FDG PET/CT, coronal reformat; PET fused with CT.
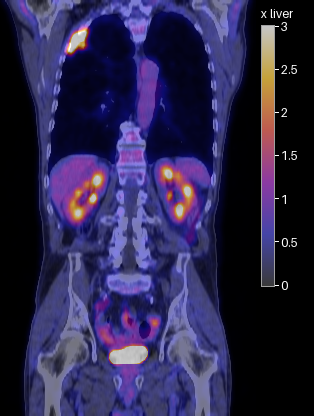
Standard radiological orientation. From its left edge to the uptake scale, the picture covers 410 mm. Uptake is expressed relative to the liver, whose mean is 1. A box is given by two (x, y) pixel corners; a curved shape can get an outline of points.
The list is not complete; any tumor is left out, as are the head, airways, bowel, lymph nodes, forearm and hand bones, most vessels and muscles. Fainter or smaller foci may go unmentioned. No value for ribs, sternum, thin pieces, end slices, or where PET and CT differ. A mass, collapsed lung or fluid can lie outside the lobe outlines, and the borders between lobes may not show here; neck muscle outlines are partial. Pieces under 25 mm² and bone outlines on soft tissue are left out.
The plane lies in the back part of the trunk.
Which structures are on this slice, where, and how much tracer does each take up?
The bladder is at (110, 347)-(119, 356) and (135, 347)-(144, 352), peak above the display maximum of 3 x liver. Left kidney (154, 166)-(196, 221): about 1.9 x liver. The right kidney is at (62, 163)-(108, 221), about 1.7 x liver. Liver, (51, 156)-(96, 215), mean uptake on this slice 1.0 times the whole liver's mean. Lower lobe of the left lung, (147, 75)-(212, 171), about 0.2 x liver. Lower lobe of the right lung (49, 72)-(135, 171): about 0.2 x liver. The middle lobe of the right lung is at (59, 97)-(62, 99). Upper lobe of the left lung (145, 13)-(210, 87): about 0.2 x liver. Upper lobe of the right lung (59, 16)-(135, 96): about 0.2 x liver. Spleen, (176, 156)-(209, 187) and (156, 156)-(172, 165), about 1.0 x liver. The aorta is at (137, 59)-(158, 127), about 0.9 x liver. Left paraspinal muscles at (145, 0)-(151, 2). Right paraspinal muscles: (114, 0)-(126, 2). The left gluteus medius is at (188, 266)-(221, 346), about 0.4 x liver. The right gluteus medius is at outline (65, 260) (68, 260) (69, 265) (66, 272) (66, 284) (61, 306) (53, 322) (50, 334) (42, 341) (39, 352) (31, 352) (30, 341) (34, 325) (40, 315) (45, 297) (48, 296) (48, 291), about 0.3 x liver. The left gluteus minimus is at outline (187, 300) (190, 300) (190, 306) (199, 331) (209, 344) (208, 349) (203, 346) (197, 335) (192, 331) (186, 315). Right gluteus minimus, outline (66, 297) (68, 300) (68, 315) (64, 327) (56, 340) (47, 349) (43, 349) (53, 334), about 0.3 x liver. Left iliacus muscle: (172, 272)-(180, 296). Left iliopsoas muscle at (188, 382)-(193, 390). Right iliacus muscle at (74, 269)-(88, 302). Right psoas muscle at outline (112, 178) (114, 181) (113, 193) (109, 200) (108, 212) (106, 212) (105, 215) (100, 215) (104, 203) (106, 203) (108, 199). Right iliopsoas muscle at (62, 378)-(68, 387). Left iliac bone and acetabulum, outline (178, 253) (190, 253) (186, 266) (187, 296) (185, 300) (185, 315) (195, 337) (194, 340) (186, 340) (185, 337) (179, 337) (171, 346) (164, 346) (163, 359) (160, 362) (158, 357) (161, 341) (167, 327) (171, 303) (181, 293) (184, 284) (183, 275) (177, 271), about 0.3 x liver. Left pubis: (135, 375)-(143, 390). Right iliac bone and acetabulum outline (68, 253) (79, 253) (79, 268) (73, 275) (72, 287) (86, 310) (88, 324) (94, 338) (95, 362) (92, 359) (92, 350) (87, 349) (83, 343) (78, 343) (77, 340) (64, 340) (61, 337) (67, 324) (70, 309) (68, 293) (70, 263): about 0.3 x liver. Right pubis at (113, 375)-(121, 390). Sacrum (107, 275)-(150, 293): about 0.7 x liver. Right clavicle at (72, 0)-(79, 2). Left femur (167, 335)-(217, 415): about 0.2 x liver. The right femur is at (37, 335)-(88, 415), about 0.1 x liver. The left humerus is at (218, 0)-(232, 5). The right humerus is at (26, 0)-(51, 15), about 0.1 x liver. Left scapula, (192, 0)-(227, 43), about 0.3 x liver. The right scapula is at outline (52, 0) (71, 0) (72, 5) (71, 8) (59, 9) (47, 40) (45, 34) (43, 33) (42, 37) (40, 33) (37, 16) (46, 15) and (38, 84)-(39, 90), about 0.3 x liver. Vertebrae (parts of 11 levels) (129, 0)-(141, 5) and (111, 3)-(130, 15) and (140, 6)-(151, 12) and (129, 19)-(139, 24) and (131, 22)-(146, 40) and (123, 122)-(130, 127) and (119, 128)-(143, 143) and (117, 147)-(145, 165) and (117, 169)-(144, 184) and (116, 191)-(122, 202) and (137, 191)-(146, 202) and outline (118, 206) (121, 206) (123, 215) (127, 219) (126, 227) (121, 231) (121, 237) (117, 221) (113, 221) (112, 224) (100, 221) (103, 216) (113, 216) (117, 212) and outline (139, 206) (142, 206) (142, 209) (150, 219) (153, 216) (157, 216) (160, 219) (160, 224) (150, 224) (149, 221) (142, 221) (140, 237) (136, 237) (132, 219) (137, 218) and (110, 228)-(125, 252) and (133, 228)-(146, 252) and (100, 247)-(121, 268) and (136, 247)-(155, 265): about 0.8 x liver. The right ribs are at (102, 6)-(112, 15) and (78, 22)-(89, 33) and (125, 22)-(127, 27) and (65, 44)-(69, 52) and (59, 56)-(64, 65) and (56, 72)-(61, 80) and (54, 84)-(59, 93) and (51, 100)-(56, 112) and (48, 119)-(53, 130) and (47, 144)-(50, 159) and (44, 175)-(48, 187) and (48, 203)-(52, 212). Left ribs: (147, 16)-(151, 24) and (195, 25)-(201, 33) and (205, 44)-(210, 52) and (208, 63)-(213, 71) and (211, 81)-(215, 90) and (212, 100)-(216, 112) and (213, 119)-(217, 130) and (213, 144)-(216, 155) and (211, 175)-(215, 184) and (205, 200)-(210, 212) and (197, 222)-(200, 224).
Increased uptake in or close to the bladder lies at (109, 344)-(147, 362); peak above the display maximum of 3 x liver. On PET there is increased uptake at (162, 166)-(173, 180), (175, 203)-(185, 218) and (183, 185)-(192, 205), in or next to the left kidney (brightest of these: peak above the display maximum of 3 x liver). Increased uptake in or close to the right kidney lies at (70, 200)-(83, 218), (89, 194)-(96, 202) and (92, 175)-(102, 187); brightest of these: peak above the display maximum of 3 x liver.
There is a focus of increased uptake in the chest, right of the midline, next to the upper lobe of the right lung (peak above the display maximum of 3 x liver), at (67, 28)-(88, 55).